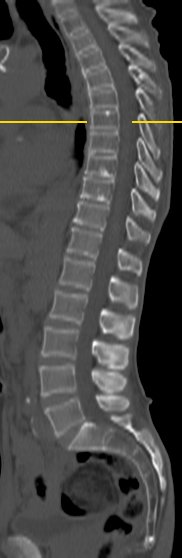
The yellow line on this side view shows where the following axial slice lies.
The slice is at T7.
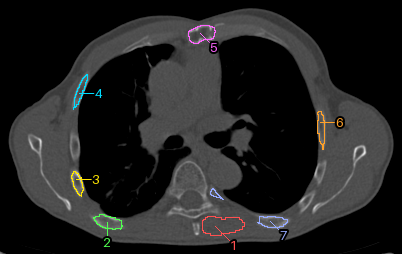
CT, axial slice, bone window.
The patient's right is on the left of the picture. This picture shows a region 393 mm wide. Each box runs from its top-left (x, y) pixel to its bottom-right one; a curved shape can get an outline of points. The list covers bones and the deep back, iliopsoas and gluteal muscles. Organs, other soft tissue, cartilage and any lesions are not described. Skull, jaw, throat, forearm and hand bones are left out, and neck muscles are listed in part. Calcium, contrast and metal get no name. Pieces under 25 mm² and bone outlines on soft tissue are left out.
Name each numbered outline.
1: left deep back muscles
2: right 7th rib
3: right 6th rib
4: right 4th rib
5: sternum
6: left 4th rib
7: left 7th rib
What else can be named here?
Part of T6: (193, 222) to (198, 233)
T7 vertebra: (165, 160) to (224, 218)
Left 3rd rib: (268, 35) to (285, 46)
Left 5th rib: (314, 162) to (325, 183)
Left 6th rib: (299, 193) to (313, 211)
Right 3rd rib: (123, 38) to (150, 52)
Right 5th rib: (70, 133) to (79, 161)
Left scapula: outline (358, 145) (364, 145) (366, 152) (356, 162) (346, 185) (334, 197) (313, 211) (315, 204) (327, 200) (343, 186) (352, 171) (353, 150)
Right scapula: outline (29, 134) (41, 139) (43, 174) (51, 186) (68, 200) (70, 209) (42, 176) (39, 157) (28, 141)
Right deep back muscles: (148, 216) to (190, 236)